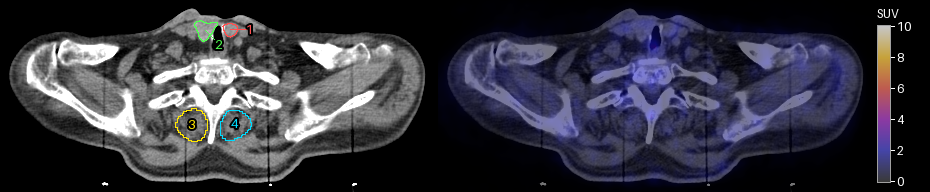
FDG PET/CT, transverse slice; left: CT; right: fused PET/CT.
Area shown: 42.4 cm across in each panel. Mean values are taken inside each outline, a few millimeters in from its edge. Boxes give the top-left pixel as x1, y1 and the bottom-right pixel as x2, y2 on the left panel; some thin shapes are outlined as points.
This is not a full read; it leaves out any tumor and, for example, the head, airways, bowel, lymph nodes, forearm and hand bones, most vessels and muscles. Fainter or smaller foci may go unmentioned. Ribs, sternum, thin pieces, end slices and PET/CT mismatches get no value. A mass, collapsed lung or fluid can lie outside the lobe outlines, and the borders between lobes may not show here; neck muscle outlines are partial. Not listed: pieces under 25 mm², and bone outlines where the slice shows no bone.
Level of the thoracic inlet.
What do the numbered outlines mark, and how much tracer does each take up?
1: left lobe of the thyroid
2: right lobe of the thyroid, mean SUV 1.1
3: right paraspinal muscles, mean SUV 0.8
4: left paraspinal muscles, mean SUV 0.7
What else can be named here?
Left clavicle: x1=300 y1=42 x2=369 y2=67; mean SUV 0.8
Right clavicle: x1=58 y1=41 x2=117 y2=64; mean SUV 0.7
Left scapula: outline 371,90 378,91 366,102 340,112 325,127 297,141 287,135 287,131 303,119 303,103 296,97 299,94 309,91 308,106 316,114 324,115 335,111 355,95 and x1=372 y1=45 x2=395 y2=75; mean SUV 1.0
Right scapula: outline 53,46 56,62 55,68 46,72 49,77 94,112 114,117 125,106 119,93 123,92 121,90 132,92 134,127 129,135 97,126 76,108 29,80 32,55 45,47 39,55 44,63 48,49; mean SUV 0.9
Vertebrae (parts of three levels): x1=200 y1=58 x2=227 y2=63 and x1=194 y1=67 x2=233 y2=83 and outline 194,85 211,105 219,104 225,91 234,88 234,94 245,99 250,107 225,109 214,125 211,143 208,141 211,130 208,113 199,106 185,109 177,106 183,96 191,94; mean SUV 1.6
Right ribs: x1=154 y1=66 x2=195 y2=83 and x1=149 y1=91 x2=182 y2=107
Left ribs: x1=233 y1=65 x2=277 y2=83 and x1=244 y1=92 x2=281 y2=109